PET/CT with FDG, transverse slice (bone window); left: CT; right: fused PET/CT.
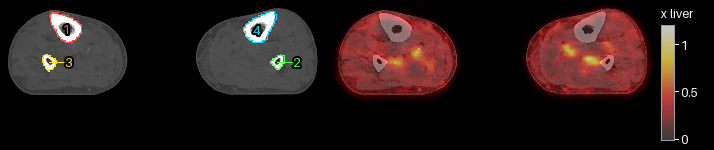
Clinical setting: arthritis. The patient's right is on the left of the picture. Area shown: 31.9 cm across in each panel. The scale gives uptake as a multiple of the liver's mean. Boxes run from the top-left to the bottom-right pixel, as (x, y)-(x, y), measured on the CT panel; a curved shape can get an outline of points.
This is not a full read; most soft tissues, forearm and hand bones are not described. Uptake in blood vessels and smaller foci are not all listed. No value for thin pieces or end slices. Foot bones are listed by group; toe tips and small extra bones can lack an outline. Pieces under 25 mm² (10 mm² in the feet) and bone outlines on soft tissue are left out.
The slice passes through the lower legs.
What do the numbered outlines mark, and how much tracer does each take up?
1: right tibia, about 0.1 x liver
2: left fibula
3: right fibula
4: left tibia, about 0.1 x liver